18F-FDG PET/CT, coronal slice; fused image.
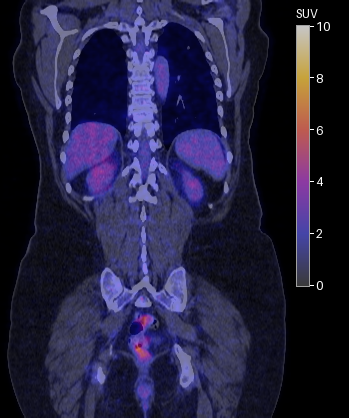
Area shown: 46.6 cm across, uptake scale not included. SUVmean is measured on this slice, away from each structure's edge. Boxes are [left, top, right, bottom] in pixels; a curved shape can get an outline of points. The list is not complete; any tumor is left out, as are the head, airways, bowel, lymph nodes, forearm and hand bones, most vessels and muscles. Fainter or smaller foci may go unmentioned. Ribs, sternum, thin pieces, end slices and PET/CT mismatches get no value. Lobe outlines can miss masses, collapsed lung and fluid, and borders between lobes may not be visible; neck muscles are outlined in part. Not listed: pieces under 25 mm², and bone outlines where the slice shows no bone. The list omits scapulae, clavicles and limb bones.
The plane lies in the back part of the trunk.
| Structure | Location | Uptake |
|---|---|---|
| left kidney | [182, 171, 202, 200] | SUVmean about 3.3, similar to the liver |
| right kidney | [86, 163, 111, 190] | SUVmean about 3.5, above the liver |
| liver | [65, 122, 117, 177] | SUVmean about 2.9 |
| left lower lobe | [161, 58, 219, 147] | SUVmean about 1.0, well below the liver |
| right lower lobe | [71, 64, 126, 134] | SUVmean about 0.9, well below the liver |
| left upper lobe | [158, 24, 211, 81] | SUVmean about 0.9, well below the liver |
| right upper lobe | [77, 30, 124, 70] | SUVmean about 0.8, well below the liver |
| spleen | [175, 129, 226, 181] | SUVmean about 2.5, similar to the liver |
| aorta | [154, 56, 168, 98] | SUVmean about 2.5, similar to the liver |
| left deep back muscles | [147, 184, 185, 286] and [142, 0, 159, 21] | SUVmean about 0.9 |
| right deep back muscles | [97, 189, 141, 284] and [118, 0, 135, 25] | SUVmean about 0.9 |
| left gluteus maximus | [197, 279, 245, 413] | SUVmean about 0.7 |
| right gluteus maximus | [50, 277, 100, 417] | SUVmean about 0.6 |
| left hip bone | [165, 266, 185, 310] and [174, 343, 192, 387] | SUVmean about 1.5 |
| right hip bone | [100, 268, 121, 308] and [97, 367, 104, 381] | SUVmean about 1.8 |
| sacrum | outline 144,276 148,276 148,284 156,292 163,291 166,296 173,298 171,310 155,299 146,286 139,288 118,310 114,310 114,300 123,293 124,289 130,291 134,285 138,285 and [135, 296, 150, 306] | SUVmean about 1.8 |
| vertebrae (parts of 18 levels) | [137, 0, 141, 1] and [137, 7, 141, 16] and [134, 17, 143, 25] and [142, 21, 158, 33] and [120, 22, 138, 35] and [130, 34, 135, 44] and [144, 34, 149, 44] and [131, 52, 137, 65] and [142, 52, 150, 65] and [130, 66, 150, 80] and [130, 81, 150, 95] and [130, 96, 152, 108] and [132, 109, 152, 121] and [144, 122, 153, 134] and [133, 124, 140, 134] and [149, 139, 155, 149] and [132, 141, 137, 151] and [130, 157, 140, 183] and [149, 157, 156, 170] and [147, 174, 151, 183] and [128, 174, 135, 186] and [151, 174, 157, 190] and [137, 184, 151, 200] and [128, 197, 131, 201] and [152, 197, 156, 203] and [141, 206, 144, 220] and [141, 227, 144, 241] and [141, 246, 144, 261] and [142, 264, 146, 273] | SUVmean about 2.0 |
| right ribs | [102, 22, 118, 27] and [83, 28, 96, 38] and [122, 36, 128, 42] and [73, 49, 78, 59] and [127, 49, 131, 57] and [127, 62, 130, 70] and [68, 66, 73, 74] and [67, 81, 71, 89] and [65, 96, 70, 104] and [128, 107, 130, 113] and [65, 112, 70, 123] and [128, 122, 132, 130] and [63, 131, 67, 141] and [128, 141, 131, 147] and [61, 152, 64, 162] and [122, 167, 129, 175] and [65, 182, 70, 192] and [83, 195, 93, 200] | - |
| left ribs | [158, 21, 166, 27] and [194, 32, 203, 42] and [150, 34, 156, 40] and [149, 49, 153, 57] and [205, 52, 211, 61] and [150, 62, 152, 70] and [212, 66, 216, 74] and [214, 79, 220, 87] and [216, 92, 221, 100] and [217, 105, 222, 115] and [153, 105, 156, 111] and [154, 122, 158, 130] and [221, 126, 225, 136] and [156, 139, 160, 147] and [226, 152, 231, 162] and [158, 163, 165, 173] and [224, 182, 226, 192] and [208, 204, 211, 207] | - |
Further areas of uptake in the abdomen or pelvis: [135, 345, 146, 357] and [140, 317, 146, 325]; highest among them: peak SUV 6.4 in this picture.